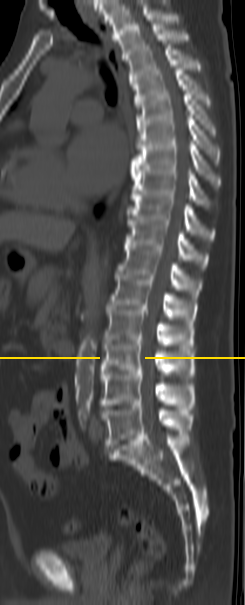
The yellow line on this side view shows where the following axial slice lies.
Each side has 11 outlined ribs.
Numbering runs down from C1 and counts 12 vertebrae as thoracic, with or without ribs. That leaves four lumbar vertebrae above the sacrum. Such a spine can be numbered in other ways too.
The line runs through the body of L2.
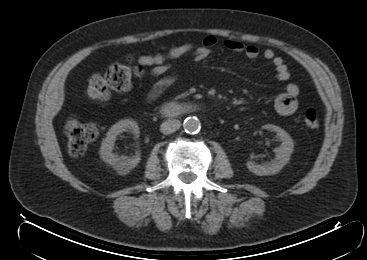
CT, axial slice, soft-tissue window.
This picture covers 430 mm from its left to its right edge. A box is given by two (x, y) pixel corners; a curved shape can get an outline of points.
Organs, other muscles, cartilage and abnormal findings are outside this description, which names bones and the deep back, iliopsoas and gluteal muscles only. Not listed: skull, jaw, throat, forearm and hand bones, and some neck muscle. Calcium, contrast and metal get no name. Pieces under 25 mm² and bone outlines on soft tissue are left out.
| Structure | Location |
|---|---|
| part of L1 | (194, 189)-(198, 195) |
| L2 | outline (178, 142) (203, 144) (210, 156) (205, 176) (226, 188) (226, 192) (203, 186) (199, 190) (192, 188) (188, 198) (189, 217) (186, 216) (183, 188) (176, 188) (171, 184) (147, 190) (164, 181) (170, 174) (167, 151) (172, 144) |
| left paraspinal muscles | (194, 193)-(259, 230) |
| right paraspinal muscles | (116, 193)-(183, 228) |
| left psoas muscle | (213, 145)-(231, 178) |
| right psoas muscle | (146, 148)-(160, 179) |